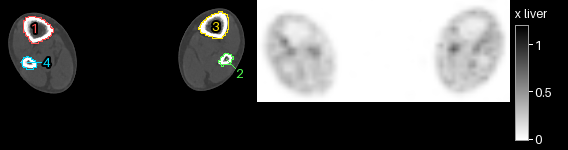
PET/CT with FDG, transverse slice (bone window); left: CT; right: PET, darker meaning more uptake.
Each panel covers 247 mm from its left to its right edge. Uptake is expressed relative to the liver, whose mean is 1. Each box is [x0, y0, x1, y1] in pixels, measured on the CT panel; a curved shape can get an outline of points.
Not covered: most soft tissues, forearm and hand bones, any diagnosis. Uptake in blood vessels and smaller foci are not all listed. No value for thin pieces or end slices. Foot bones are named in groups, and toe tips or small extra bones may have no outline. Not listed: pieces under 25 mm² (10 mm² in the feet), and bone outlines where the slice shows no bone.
Lower legs.
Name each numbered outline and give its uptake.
1: right tibia, mean uptake 0.1 times the liver's
2: left fibula
3: left tibia, mean uptake 0.1 times the liver's
4: right fibula